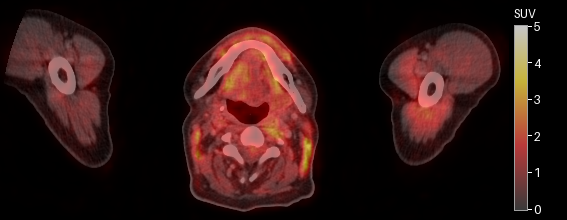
FDG PET/CT, transverse slice; fused image.
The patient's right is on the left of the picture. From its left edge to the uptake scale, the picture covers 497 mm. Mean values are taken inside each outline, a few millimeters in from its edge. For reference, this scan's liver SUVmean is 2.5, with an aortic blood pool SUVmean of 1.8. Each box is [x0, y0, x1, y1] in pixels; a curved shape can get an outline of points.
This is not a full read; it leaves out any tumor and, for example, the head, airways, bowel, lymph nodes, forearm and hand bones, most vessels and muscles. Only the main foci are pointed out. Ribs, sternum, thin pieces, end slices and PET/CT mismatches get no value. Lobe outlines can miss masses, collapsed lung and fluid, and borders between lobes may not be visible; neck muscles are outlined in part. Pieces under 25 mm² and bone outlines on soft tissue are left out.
Level of the upper cervical spine.
Anatomy and uptake:
Left humerus: [418, 72, 442, 108]; SUVmean about 0.9
Right humerus: [49, 57, 75, 95]; SUVmean about 0.7
Cervical vertebra: [241, 128, 263, 145] and [222, 134, 229, 141] and [224, 146, 243, 164] and [259, 148, 278, 164] and [250, 174, 257, 181]